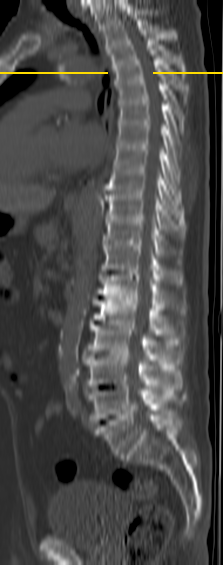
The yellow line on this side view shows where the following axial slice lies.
The line runs through the body of T4.
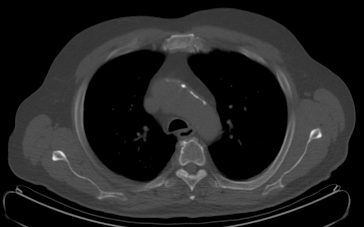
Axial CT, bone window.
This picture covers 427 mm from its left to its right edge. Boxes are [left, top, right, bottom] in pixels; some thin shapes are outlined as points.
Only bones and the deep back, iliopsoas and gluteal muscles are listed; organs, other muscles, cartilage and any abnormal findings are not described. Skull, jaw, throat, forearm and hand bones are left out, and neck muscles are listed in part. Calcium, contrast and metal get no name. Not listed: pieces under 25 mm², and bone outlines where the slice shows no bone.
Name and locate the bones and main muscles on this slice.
| Structure | Location |
|---|---|
| T4 vertebra | [179, 139, 205, 165] and [176, 172, 206, 189] |
| part of T5 | [165, 179, 174, 186] and [210, 180, 216, 186] and [177, 169, 185, 172] |
| left 3rd rib | [242, 49, 265, 63] |
| left 4th rib | [277, 71, 290, 93] |
| left 5th rib | outline 294,121 289,146 280,164 263,183 252,189 230,188 218,183 247,182 262,176 278,156 288,126 |
| right 3rd rib | [107, 50, 118, 59] |
| right 4th rib | [75, 84, 85, 147] |
| right 5th rib | [147, 168, 172, 187] |
| sternum | [166, 34, 195, 51] |
| left scapula | outline 316,128 320,130 321,136 319,138 312,139 308,143 306,150 298,163 282,177 281,182 283,185 272,188 266,193 263,193 268,184 276,181 296,163 305,150 311,130 |
| right scapula | outline 56,150 65,154 71,168 77,174 91,180 104,191 119,191 123,193 124,197 98,198 99,190 91,181 76,175 66,161 52,159 52,154 |
| left deep back muscles | [196, 180, 219, 198] |
| right deep back muscles | [160, 181, 187, 199] |